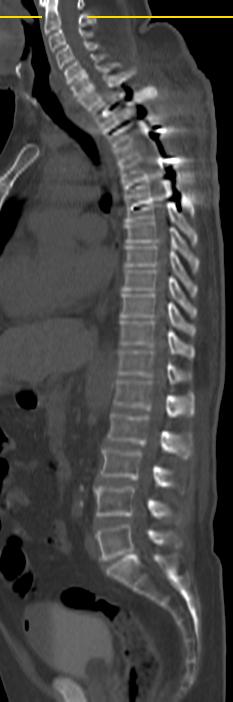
Sagittal CT along the spine; the yellow line, broken over the vertebra, marks the level of the next picture.
The line runs through the body of C2.
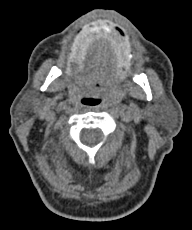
Transverse CT slice, soft-tissue window.
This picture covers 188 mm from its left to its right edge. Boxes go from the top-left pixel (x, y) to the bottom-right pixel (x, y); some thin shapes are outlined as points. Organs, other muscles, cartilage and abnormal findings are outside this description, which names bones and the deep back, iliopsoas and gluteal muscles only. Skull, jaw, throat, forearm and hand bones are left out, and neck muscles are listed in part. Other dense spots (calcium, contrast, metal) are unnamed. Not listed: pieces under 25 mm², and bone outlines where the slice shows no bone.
Labeled structures:
- C2: outline (88, 112) (107, 113) (115, 124) (109, 132) (99, 126) (82, 126) (78, 130) (78, 140) (84, 146) (92, 149) (99, 144) (93, 162) (73, 139) (68, 122) (71, 116)